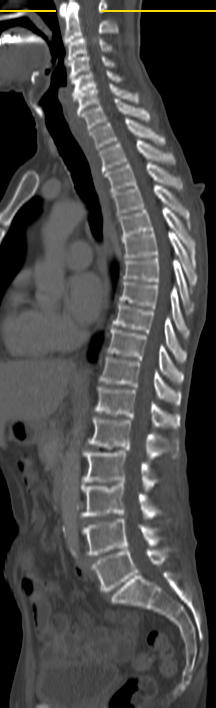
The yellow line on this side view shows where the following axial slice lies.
The line crosses the front arch of C1, the atlas.
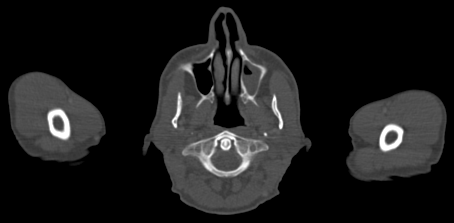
Transverse CT slice, bone window.
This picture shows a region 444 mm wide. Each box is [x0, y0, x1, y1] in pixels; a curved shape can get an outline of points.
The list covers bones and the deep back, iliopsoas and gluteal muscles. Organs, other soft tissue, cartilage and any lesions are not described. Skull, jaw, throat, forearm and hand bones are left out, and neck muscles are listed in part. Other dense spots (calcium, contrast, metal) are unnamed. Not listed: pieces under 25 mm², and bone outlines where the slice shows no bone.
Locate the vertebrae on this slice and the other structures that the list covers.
C1 vertebra at outline 224,130 239,137 263,141 268,149 253,154 248,166 231,177 216,176 197,156 182,154 189,144 214,137. Part of C2 at [221, 138, 231, 149]. Left humerus at [379, 123, 403, 152]. Right humerus at [47, 107, 70, 141].